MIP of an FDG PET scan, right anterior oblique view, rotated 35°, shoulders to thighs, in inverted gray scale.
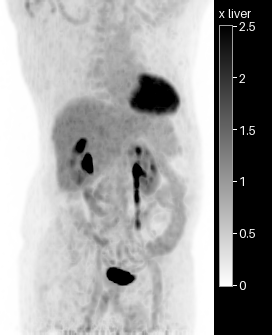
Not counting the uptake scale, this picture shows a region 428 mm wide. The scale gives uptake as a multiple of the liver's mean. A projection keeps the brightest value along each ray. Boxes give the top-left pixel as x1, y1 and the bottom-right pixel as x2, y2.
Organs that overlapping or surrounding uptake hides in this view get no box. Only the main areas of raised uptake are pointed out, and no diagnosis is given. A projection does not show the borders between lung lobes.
Visible uptake, head to foot:
Heart: x1=100 y1=69 x2=180 y2=115; peak above 2.5 times the liver's mean, the top of the scale
Liver: x1=52 y1=94 x2=162 y2=198; projected value about 1.1 x the liver's mean
Right kidney: x1=63 y1=134 x2=100 y2=193; peak above 2.5 times the liver's mean, the top of the scale
Left kidney: x1=124 y1=139 x2=162 y2=200; peak above 2.5 times the liver's mean, the top of the scale
Urinary bladder: x1=104 y1=267 x2=139 y2=288; peak above 2.5 times the liver's mean, the top of the scale